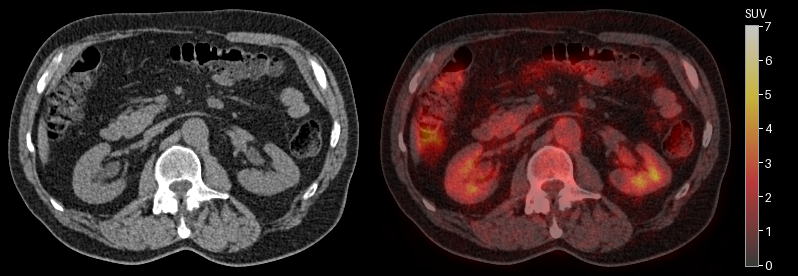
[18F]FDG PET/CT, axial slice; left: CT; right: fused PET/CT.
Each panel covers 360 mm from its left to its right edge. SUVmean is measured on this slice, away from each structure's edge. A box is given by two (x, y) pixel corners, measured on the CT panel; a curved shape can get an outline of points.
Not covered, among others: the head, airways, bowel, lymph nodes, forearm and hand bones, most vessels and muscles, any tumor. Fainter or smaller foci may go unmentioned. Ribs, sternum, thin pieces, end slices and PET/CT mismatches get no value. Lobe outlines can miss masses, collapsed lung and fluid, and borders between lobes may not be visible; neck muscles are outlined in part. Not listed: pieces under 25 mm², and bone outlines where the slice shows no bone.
The slice passes through the abdomen.
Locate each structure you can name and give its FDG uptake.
Left kidney (238, 144)-(299, 195): mean SUV 2.5. Right kidney, (72, 142)-(125, 203), mean SUV 2.3. Liver: (38, 120)-(48, 163). Pancreas (118, 104)-(163, 133): mean SUV 1.7. The aorta is at (181, 117)-(208, 144), mean SUV 1.8. IVC at (144, 124)-(163, 138). The left paraspinal muscles are at (193, 202)-(256, 249), mean SUV 0.7. Right paraspinal muscles, (103, 213)-(174, 246), mean SUV 0.8. Left psoas muscle (204, 156)-(229, 187): mean SUV 0.9. Right psoas muscle (140, 162)-(154, 193): mean SUV 0.9. Vertebrae (parts of two levels), (153, 147)-(228, 213) and (187, 196)-(197, 209) and (164, 197)-(176, 212) and (178, 222)-(189, 236), mean SUV 2.1. Right ribs: (38, 83)-(42, 90) and (27, 133)-(32, 149) and (51, 200)-(61, 209). Left ribs: (330, 127)-(339, 146) and (305, 184)-(316, 196).
Increased uptake in or close to the left kidney lies at (279, 170)-(285, 179); SUV up to 4.7 here.